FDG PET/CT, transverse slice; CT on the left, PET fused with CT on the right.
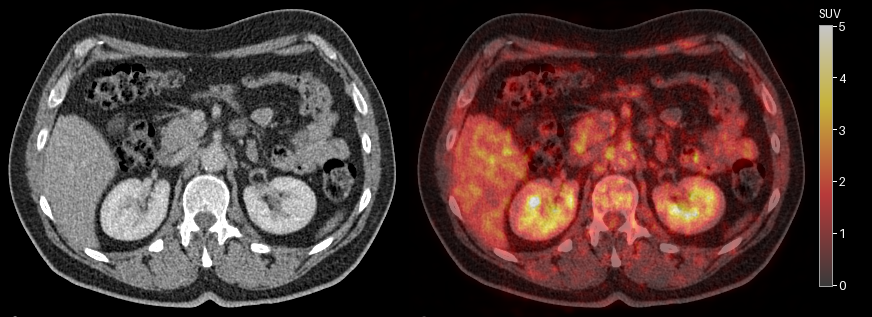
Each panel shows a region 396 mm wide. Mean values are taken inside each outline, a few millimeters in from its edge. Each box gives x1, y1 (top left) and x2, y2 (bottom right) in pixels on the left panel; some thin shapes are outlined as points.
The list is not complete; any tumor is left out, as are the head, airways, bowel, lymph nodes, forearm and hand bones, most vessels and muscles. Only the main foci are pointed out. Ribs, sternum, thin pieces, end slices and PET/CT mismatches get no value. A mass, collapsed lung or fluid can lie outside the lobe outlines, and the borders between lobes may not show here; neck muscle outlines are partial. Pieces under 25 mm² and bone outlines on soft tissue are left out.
Abdomen.
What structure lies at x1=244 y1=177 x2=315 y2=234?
Left kidney, SUVmean about 2.7.
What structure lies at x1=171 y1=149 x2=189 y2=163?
Inferior vena cava.
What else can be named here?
Right psoas: x1=171 y1=200 x2=178 y2=219
Pancreas: x1=165 y1=115 x2=203 y2=149; SUVmean about 2.0
Left deep back muscles: x1=214 y1=241 x2=292 y2=285; SUVmean about 0.9
Right deep back muscles: x1=120 y1=243 x2=198 y2=285; SUVmean about 0.8
Right ribs: x1=50 y1=90 x2=61 y2=105 and x1=37 y1=129 x2=47 y2=148 and x1=40 y1=195 x2=52 y2=217 and x1=150 y1=240 x2=161 y2=251 and x1=85 y1=249 x2=107 y2=260
Left psoas: x1=233 y1=201 x2=239 y2=217
Spleen: x1=321 y1=214 x2=341 y2=234
Left ribs: x1=353 y1=86 x2=366 y2=113 and x1=362 y1=134 x2=369 y2=151 and x1=361 y1=189 x2=370 y2=209 and x1=310 y1=238 x2=332 y2=253 and x1=251 y1=244 x2=269 y2=251
Right kidney: x1=100 y1=178 x2=169 y2=240; SUVmean about 2.8
Vertebrae (parts of two levels): x1=177 y1=176 x2=240 y2=245 and x1=201 y1=249 x2=210 y2=267; SUVmean about 2.1
Liver: x1=43 y1=115 x2=115 y2=246; SUVmean about 2.1
Aorta: x1=200 y1=144 x2=227 y2=169; SUVmean about 1.8
On PET there is increased uptake at x1=262 y1=206 x2=288 y2=219, in or next to the left kidney (peak SUV 4.9 in this picture). Increased uptake in or close to the right kidney lies at x1=119 y1=196 x2=130 y2=209; peak over SUV 5, where the scale ends.